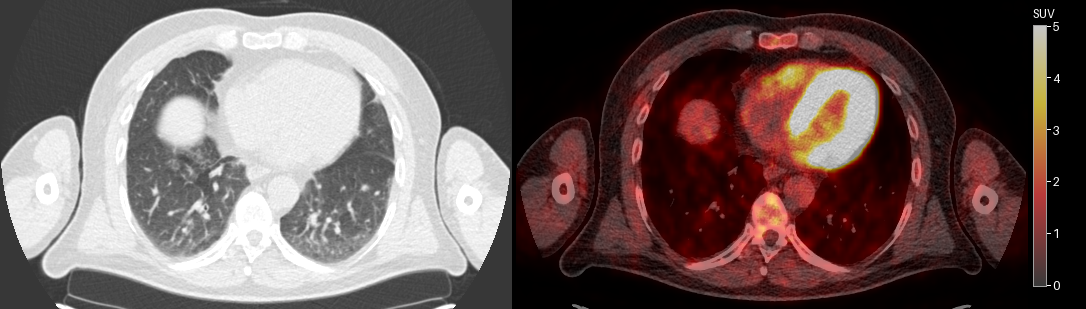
18F-FDG PET/CT, axial slice (lung window); CT on the left, PET fused with CT on the right.
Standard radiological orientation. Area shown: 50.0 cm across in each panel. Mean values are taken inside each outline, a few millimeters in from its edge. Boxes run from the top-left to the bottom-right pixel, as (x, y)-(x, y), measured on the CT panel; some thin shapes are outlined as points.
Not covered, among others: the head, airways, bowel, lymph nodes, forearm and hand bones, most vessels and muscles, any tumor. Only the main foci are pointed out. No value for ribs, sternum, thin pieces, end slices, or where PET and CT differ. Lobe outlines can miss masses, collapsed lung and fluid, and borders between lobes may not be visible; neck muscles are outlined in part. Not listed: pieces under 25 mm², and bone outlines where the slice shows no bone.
Lower chest and upper abdomen.
Structures:
Liver: (166, 102)-(199, 138)
Left lower lobe: (280, 154)-(394, 263); SUVmean 0.7
Right lower lobe: (126, 133)-(248, 257); SUVmean 0.7
Right middle lobe: (127, 50)-(231, 146); SUVmean 0.5
Left upper lobe: (337, 70)-(394, 160); SUVmean 0.3
Myocardium: outline (329, 73) (345, 76) (356, 85) (360, 98) (359, 120) (350, 140) (333, 157) (319, 163) (306, 163) (301, 158) (303, 156) (330, 147) (345, 129) (351, 112) (351, 96) (345, 85) (337, 81) (321, 84) (280, 132) (277, 121) (281, 111) (306, 82); above SUV 5, the top of the scale
Left atrium: (264, 136)-(300, 163); SUVmean 3.0
Right atrium: (224, 90)-(276, 149); SUVmean 1.4
Left ventricle: (281, 82)-(350, 157); SUVmean 4.8
Right ventricle: (248, 59)-(330, 121); SUVmean 2.9
Aorta: (268, 176)-(299, 207); SUVmean 1.5
Left deep back muscles: (255, 253)-(302, 283); SUVmean 0.9
Right deep back muscles: (201, 253)-(245, 280); SUVmean 0.9
Left humerus: (456, 185)-(481, 214); SUVmean 0.8
Right humerus: (36, 173)-(58, 204); SUVmean 1.1
Sternum: (242, 32)-(282, 48)
Vertebrae (parts of three levels): (237, 193)-(270, 244) and (244, 248)-(262, 261) and (244, 267)-(250, 274)
Right ribs: (137, 71)-(151, 90) and (121, 105)-(131, 124) and (117, 139)-(125, 164) and (120, 187)-(136, 232) and outline (232, 224) (236, 235) (219, 257) (210, 263) (191, 268) (172, 267) (210, 251) (224, 238)
Left ribs: (366, 74)-(384, 93) and (391, 118)-(400, 140) and (395, 159)-(404, 186) and (358, 204)-(394, 258) and outline (276, 225) (283, 240) (295, 252) (330, 270) (311, 269) (285, 256) (271, 236)